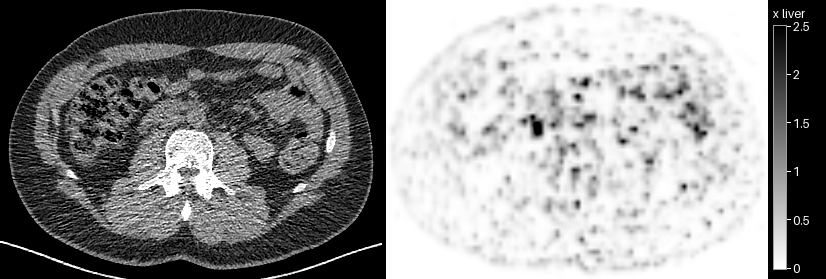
18F-FDG PET/CT, axial slice; CT on the left, PET in inverted gray scale on the right.
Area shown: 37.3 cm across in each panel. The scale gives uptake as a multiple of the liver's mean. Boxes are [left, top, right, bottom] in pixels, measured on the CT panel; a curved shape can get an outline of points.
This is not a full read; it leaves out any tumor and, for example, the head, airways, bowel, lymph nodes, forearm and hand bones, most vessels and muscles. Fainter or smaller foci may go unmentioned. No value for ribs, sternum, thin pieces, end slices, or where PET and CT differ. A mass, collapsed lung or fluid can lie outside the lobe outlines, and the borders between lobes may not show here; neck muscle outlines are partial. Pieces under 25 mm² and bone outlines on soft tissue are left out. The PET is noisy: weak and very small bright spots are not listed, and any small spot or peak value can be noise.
Abdominal level.
On this slice:
- Aorta: [187, 107, 206, 126]; about 1.0 x liver
- IVC: [162, 115, 181, 126]
- Left paraspinal muscles: [195, 195, 261, 241]; about 0.2 x liver
- Right paraspinal muscles: [109, 190, 180, 237]; about 0.2 x liver
- Left psoas muscle: [215, 133, 248, 181]; about 0.2 x liver
- Right psoas muscle: [132, 133, 163, 177]; about 0.2 x liver
- Vertebrae (parts of two levels): [139, 130, 234, 197] and [196, 184, 200, 194] and [182, 204, 189, 218]; about 0.6 x liver
- Right rib: [69, 170, 74, 177]
- Left ribs: [327, 131, 334, 150] and [295, 184, 305, 190]
Further areas of uptake in the abdomen or pelvis: [147, 121, 155, 135]; peak above the display maximum of 2.5 x liver.